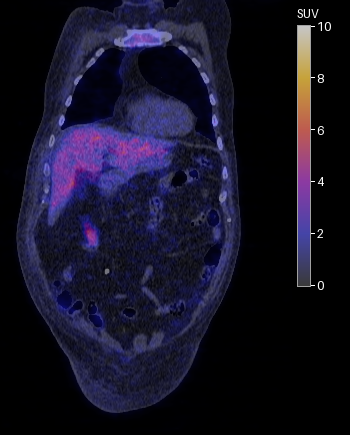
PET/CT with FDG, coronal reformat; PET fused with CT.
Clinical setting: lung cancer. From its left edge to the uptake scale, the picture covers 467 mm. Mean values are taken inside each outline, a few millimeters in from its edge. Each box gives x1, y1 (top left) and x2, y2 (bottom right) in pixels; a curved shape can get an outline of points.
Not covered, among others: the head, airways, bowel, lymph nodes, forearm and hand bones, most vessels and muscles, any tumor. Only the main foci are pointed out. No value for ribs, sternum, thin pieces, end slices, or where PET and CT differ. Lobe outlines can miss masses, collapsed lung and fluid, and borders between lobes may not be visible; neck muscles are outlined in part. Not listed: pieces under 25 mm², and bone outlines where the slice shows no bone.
The plane lies in the front part of the trunk.
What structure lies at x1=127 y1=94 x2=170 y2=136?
Right ventricle, SUVmean 1.2.
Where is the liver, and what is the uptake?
Outline 84,126 110,127 114,131 125,133 126,135 138,135 139,137 148,137 149,139 173,143 168,147 163,147 153,153 141,156 127,166 112,166 105,160 105,157 115,151 111,147 107,147 101,152 103,157 101,170 91,171 82,166 77,166 73,174 72,188 56,220 49,226 48,206 51,194 52,161 62,141 62,133 69,127; SUVmean 3.1 away from the focus.
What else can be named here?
Sternum: x1=122 y1=28 x2=161 y2=46
Right ribs: x1=115 y1=37 x2=122 y2=46 and x1=95 y1=49 x2=101 y2=55 and x1=86 y1=58 x2=93 y2=66 and x1=74 y1=75 x2=81 y2=83 and x1=65 y1=96 x2=71 y2=106 and x1=59 y1=116 x2=63 y2=125 and x1=49 y1=135 x2=53 y2=145 and x1=43 y1=163 x2=48 y2=171
Right middle lobe: x1=62 y1=88 x2=118 y2=126; SUVmean 0.4
Right upper lobe: x1=76 y1=51 x2=122 y2=93; SUVmean 0.3
Left lower lobe: x1=202 y1=127 x2=214 y2=140
Left upper lobe: x1=139 y1=47 x2=211 y2=132; SUVmean 0.3
Left ventricle: x1=166 y1=105 x2=189 y2=130; SUVmean 1.1
Left ribs: x1=161 y1=32 x2=170 y2=42 and x1=179 y1=47 x2=187 y2=53 and x1=193 y1=58 x2=199 y2=66 and x1=201 y1=73 x2=207 y2=83 and x1=210 y1=94 x2=214 y2=104 and x1=212 y1=114 x2=216 y2=125 and x1=217 y1=137 x2=221 y2=147 and x1=223 y1=167 x2=226 y2=177 and x1=219 y1=191 x2=226 y2=201
Myocardium: x1=159 y1=99 x2=193 y2=136; SUVmean 1.1
Stomach: outline 158,150 165,150 172,154 167,166 163,166 158,170 137,171 122,185 116,186 114,190 105,190 101,179 104,172 110,169 118,169 119,167 127,167 141,157 153,154; SUVmean 2.0
There is a focus of increased uptake in the liver (peak SUV 5.1 in this picture), at x1=70 y1=180 x2=73 y2=185.